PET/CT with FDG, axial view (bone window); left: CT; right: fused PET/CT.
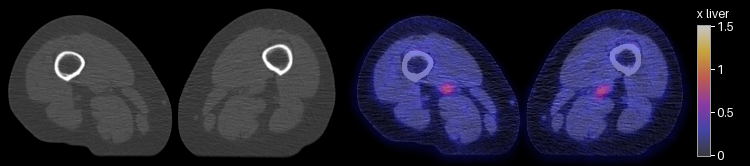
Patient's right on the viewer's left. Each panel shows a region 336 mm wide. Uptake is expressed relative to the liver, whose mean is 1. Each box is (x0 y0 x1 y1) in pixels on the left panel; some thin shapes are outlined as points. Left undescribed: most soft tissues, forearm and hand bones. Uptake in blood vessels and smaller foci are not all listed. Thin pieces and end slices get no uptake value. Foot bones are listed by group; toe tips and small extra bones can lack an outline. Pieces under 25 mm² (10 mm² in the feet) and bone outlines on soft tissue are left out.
The slice passes through the thighs.
Outlined structures:
- Left femur: (262 43 292 75); mean uptake 0.2 times the liver's
- Right femur: (54 50 84 81); mean uptake 0.2 times the liver's